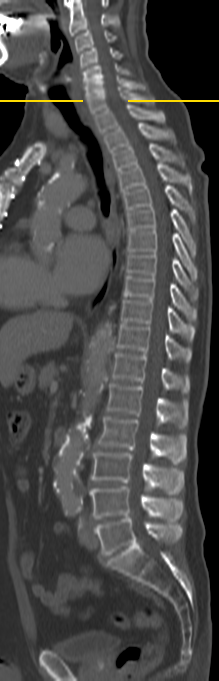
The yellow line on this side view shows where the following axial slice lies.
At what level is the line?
Level: C7.
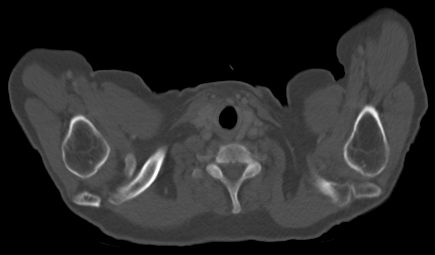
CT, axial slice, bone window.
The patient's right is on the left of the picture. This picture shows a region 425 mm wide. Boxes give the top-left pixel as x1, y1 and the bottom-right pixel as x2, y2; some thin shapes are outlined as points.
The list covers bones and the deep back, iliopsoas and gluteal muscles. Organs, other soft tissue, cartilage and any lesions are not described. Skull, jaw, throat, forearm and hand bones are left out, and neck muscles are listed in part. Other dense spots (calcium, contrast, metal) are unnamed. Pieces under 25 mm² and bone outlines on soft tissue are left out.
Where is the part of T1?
At x1=192 y1=168 x2=201 y2=177.
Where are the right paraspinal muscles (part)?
At x1=195 y1=181 x2=225 y2=208.
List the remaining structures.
Right clavicle: outline 160,147 164,148 162,160 150,184 130,198 119,203 111,202 110,195 130,181
Left paraspinal muscles (part): x1=242 y1=180 x2=267 y2=207
Right scapula: x1=74 y1=191 x2=100 y2=207 and x1=125 y1=156 x2=135 y2=181
C7: outline 234,143 241,144 252,155 267,157 258,161 261,170 243,179 239,185 236,192 238,213 232,211 234,205 228,188 206,170 208,164 216,164 231,183 238,180 248,167 247,162 215,162 220,148 and x1=197 y1=155 x2=210 y2=160
Left humerus: x1=343 y1=104 x2=389 y2=178
Left scapula: x1=352 y1=179 x2=380 y2=197
Right humerus: x1=61 y1=114 x2=110 y2=177
Left clavicle: x1=313 y1=174 x2=353 y2=204